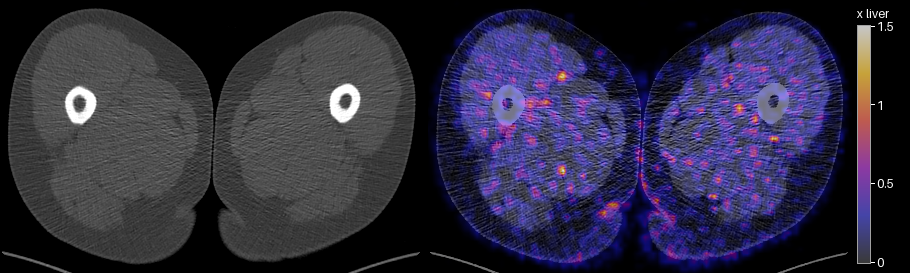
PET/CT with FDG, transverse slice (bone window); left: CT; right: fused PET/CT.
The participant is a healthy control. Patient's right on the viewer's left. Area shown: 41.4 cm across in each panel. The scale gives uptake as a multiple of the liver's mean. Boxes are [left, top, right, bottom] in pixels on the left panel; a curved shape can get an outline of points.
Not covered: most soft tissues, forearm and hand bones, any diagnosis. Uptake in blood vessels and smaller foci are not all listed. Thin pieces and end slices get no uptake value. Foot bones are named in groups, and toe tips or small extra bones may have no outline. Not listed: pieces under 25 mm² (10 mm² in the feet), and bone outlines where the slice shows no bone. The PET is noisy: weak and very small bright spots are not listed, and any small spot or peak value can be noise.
The slice passes through the thighs.
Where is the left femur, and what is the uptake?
At [328, 82, 360, 124]; about 0.1 x liver.
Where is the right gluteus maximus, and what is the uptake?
At [58, 160, 117, 224]; about 0.2 x liver.
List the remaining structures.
Left gluteus maximus: [306, 197, 332, 213]
Right femur: [64, 84, 97, 125]; about 0.2 x liver
Focal uptake in the right thigh, at [129, 71, 137, 80]: up to 1.4 x liver. A blood vessel, other physiologic uptake, inflammation or a lesion can look like this.